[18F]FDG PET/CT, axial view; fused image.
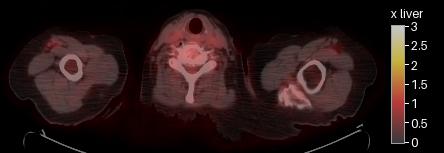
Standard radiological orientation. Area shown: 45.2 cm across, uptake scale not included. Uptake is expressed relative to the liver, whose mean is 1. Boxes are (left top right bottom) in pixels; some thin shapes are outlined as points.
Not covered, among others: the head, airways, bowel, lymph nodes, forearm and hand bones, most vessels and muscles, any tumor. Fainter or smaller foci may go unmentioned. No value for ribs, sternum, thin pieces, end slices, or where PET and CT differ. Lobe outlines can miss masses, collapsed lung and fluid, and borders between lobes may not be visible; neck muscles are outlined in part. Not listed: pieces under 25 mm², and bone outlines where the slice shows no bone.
Level of the lower cervical spine.
| Structure | Location | Uptake |
|---|---|---|
| right lobe of the thyroid | (176 28 181 36) | - |
| left paraspinal muscles (part) | (197 78 212 97) | about 0.3 x liver |
| right paraspinal muscles (part) | (162 74 183 96) | about 0.3 x liver |
| left clavicle | (280 92 283 99) | - |
| left humerus | (298 60 324 93) | about 0.3 x liver |
| right humerus | (59 54 81 79) | about 0.4 x liver |
| left scapula | (283 85 309 107) | - |
| cervical vertebrae (parts of two levels) | (169 45 217 64) and outline 171,58 175,60 173,62 174,64 180,64 188,74 193,75 193,100 191,102 186,100 189,91 187,77 178,67 173,67 169,64 and (204 61 215 71) | about 0.8 x liver |